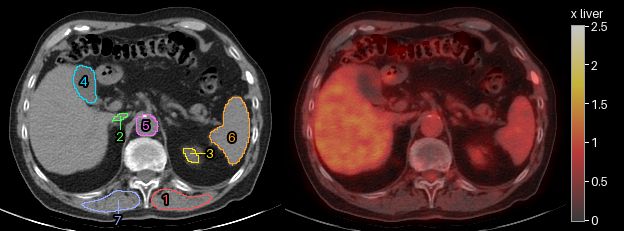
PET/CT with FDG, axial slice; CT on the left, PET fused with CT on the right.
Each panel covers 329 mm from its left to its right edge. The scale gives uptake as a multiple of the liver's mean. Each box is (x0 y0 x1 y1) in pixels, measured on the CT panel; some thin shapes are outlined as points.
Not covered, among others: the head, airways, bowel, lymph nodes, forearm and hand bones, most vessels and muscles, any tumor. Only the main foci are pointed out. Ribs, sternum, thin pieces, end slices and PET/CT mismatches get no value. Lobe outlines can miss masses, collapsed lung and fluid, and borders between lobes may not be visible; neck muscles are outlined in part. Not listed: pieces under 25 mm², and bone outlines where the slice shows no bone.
The slice passes through the abdomen.
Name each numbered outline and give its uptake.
1: left deep back muscles, mean uptake 0.3 times the liver's
2: inferior vena cava
3: left kidney
4: gallbladder, mean uptake 0.4 times the liver's
5: aorta, mean uptake 0.8 times the liver's
6: spleen, mean uptake 0.8 times the liver's
7: right deep back muscles, mean uptake 0.3 times the liver's
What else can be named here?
Left adrenal gland: (165 117 176 125)
Right adrenal gland: (110 122 119 126)
Liver: (28 65 114 174); mean uptake on this slice 1.1 times the whole liver's mean
Pancreas: (195 107 200 116)
Stomach: (99 65 122 81); mean uptake 0.5 times the liver's
Portal and splenic vein: (108 100 122 110) and (193 117 203 121) and (182 112 187 117)
Vertebra: (125 139 165 171) and (132 181 157 207)
Right ribs: (28 75 34 87) and (24 100 27 110) and (22 126 26 138) and (35 167 46 180) and (76 192 100 198)
Left ribs: (231 51 239 58) and (246 72 252 83) and (253 97 257 108) and (252 128 257 141) and (229 169 242 182) and (173 180 190 190)